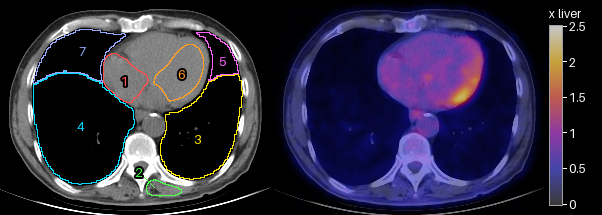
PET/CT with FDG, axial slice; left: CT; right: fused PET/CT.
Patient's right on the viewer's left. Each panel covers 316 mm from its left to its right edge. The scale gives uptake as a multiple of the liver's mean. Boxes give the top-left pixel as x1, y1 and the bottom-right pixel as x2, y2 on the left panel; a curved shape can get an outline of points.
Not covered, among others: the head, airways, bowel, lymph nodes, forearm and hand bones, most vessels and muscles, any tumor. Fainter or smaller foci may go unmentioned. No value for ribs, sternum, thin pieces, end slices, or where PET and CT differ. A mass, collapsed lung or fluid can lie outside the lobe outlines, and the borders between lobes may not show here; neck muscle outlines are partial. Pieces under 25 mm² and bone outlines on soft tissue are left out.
Thoracic level.
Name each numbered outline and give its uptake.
1: right atrium, mean uptake 0.8 times the liver's
2: left deep back muscles, mean uptake 0.4 times the liver's
3: left lower lobe, mean uptake 0.3 times the liver's
4: right lower lobe, mean uptake 0.3 times the liver's
5: left upper lobe, mean uptake 0.2 times the liver's
6: left ventricle, mean uptake 0.9 times the liver's
7: right middle lobe, mean uptake 0.2 times the liver's
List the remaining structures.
Myocardium: outline 183,38 195,38 205,44 210,55 210,70 200,94 187,104 175,107 169,102 189,94 201,79 204,57 200,48 193,43 186,43 154,75 152,82 148,74 162,54; peak uptake 2.2 times the liver's mean
Left atrium: x1=141 y1=85 x2=167 y2=104
Right ventricle: x1=124 y1=32 x2=181 y2=74; mean uptake 0.8 times the liver's
Aorta: x1=142 y1=115 x2=165 y2=136; mean uptake 0.7 times the liver's
Right deep back muscles: x1=105 y1=180 x2=137 y2=197; mean uptake 0.4 times the liver's
Sternum: x1=124 y1=19 x2=144 y2=31
Vertebrae (parts of two levels): x1=125 y1=133 x2=155 y2=174 and x1=131 y1=172 x2=152 y2=190
Right ribs: x1=50 y1=26 x2=67 y2=40 and x1=27 y1=66 x2=35 y2=85 and x1=28 y1=104 x2=32 y2=123 and x1=34 y1=142 x2=41 y2=161 and outline 122,157 126,165 120,176 114,182 103,186 98,185 98,183 110,176 118,168 and x1=55 y1=178 x2=78 y2=192
Left ribs: x1=229 y1=42 x2=240 y2=60 and x1=242 y1=79 x2=247 y2=96 and x1=238 y1=116 x2=243 y2=134 and x1=211 y1=155 x2=233 y2=180 and outline 158,158 166,171 178,178 191,181 192,184 185,185 168,181 155,165